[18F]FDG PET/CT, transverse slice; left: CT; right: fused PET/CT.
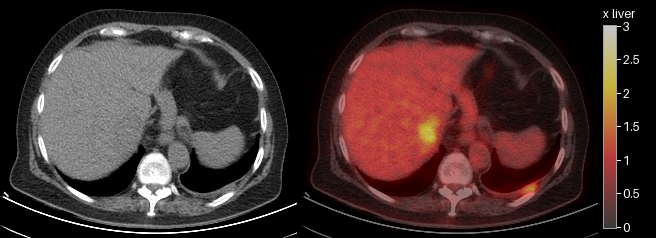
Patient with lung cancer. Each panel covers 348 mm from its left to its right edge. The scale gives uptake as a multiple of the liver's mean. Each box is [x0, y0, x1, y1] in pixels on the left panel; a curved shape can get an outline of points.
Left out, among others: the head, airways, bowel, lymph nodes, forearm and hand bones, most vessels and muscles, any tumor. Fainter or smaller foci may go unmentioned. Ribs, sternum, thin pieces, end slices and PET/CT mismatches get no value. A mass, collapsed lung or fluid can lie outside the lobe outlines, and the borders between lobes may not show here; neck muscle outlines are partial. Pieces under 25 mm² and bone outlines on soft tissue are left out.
Level of the lung bases and upper abdomen.
On this slice:
Liver: [42, 42, 179, 179]; mean uptake on this slice 1.0 times the whole liver's mean
Lower lobe of the left lung: [180, 146, 257, 195]; about 0.4 x liver
Lower lobe of the right lung: outline 140,148 143,148 143,151 129,182 116,179 101,182 110,178 128,163
Spleen: [194, 125, 244, 167]; about 0.7 x liver
Stomach with its contents: [156, 86, 176, 115]; about 1.0 x liver
Aorta: [167, 142, 189, 168]; about 0.7 x liver
Left paraspinal muscles: [157, 199, 197, 214]; about 0.3 x liver
Right paraspinal muscles: [109, 197, 147, 211]; about 0.4 x liver
Vertebrae (parts of two levels): [141, 154, 167, 178] and [140, 187, 150, 192] and [156, 189, 169, 193] and [138, 191, 169, 215]
Right ribs: [48, 55, 61, 72] and [38, 94, 43, 112] and [38, 136, 47, 161] and [67, 186, 93, 201]
Left ribs: [250, 70, 262, 89] and [261, 109, 265, 130] and [254, 149, 262, 170] and [170, 184, 178, 194] and [208, 192, 233, 206]
A focus of increased uptake lies in the chest, left of the midline, next to the lower lobe of the left lung and a left rib, at [222, 185, 233, 192]; up to 1.9 x liver.
There is increased uptake at [121, 126, 132, 140] (up to 2.4 x liver).